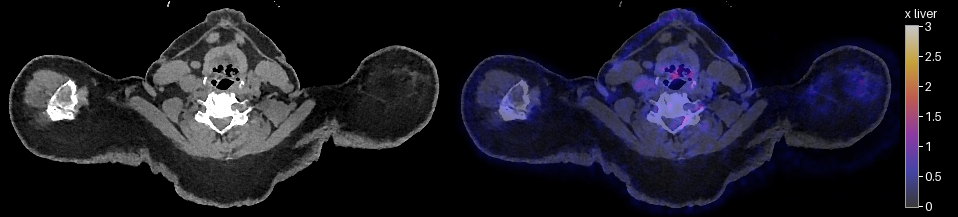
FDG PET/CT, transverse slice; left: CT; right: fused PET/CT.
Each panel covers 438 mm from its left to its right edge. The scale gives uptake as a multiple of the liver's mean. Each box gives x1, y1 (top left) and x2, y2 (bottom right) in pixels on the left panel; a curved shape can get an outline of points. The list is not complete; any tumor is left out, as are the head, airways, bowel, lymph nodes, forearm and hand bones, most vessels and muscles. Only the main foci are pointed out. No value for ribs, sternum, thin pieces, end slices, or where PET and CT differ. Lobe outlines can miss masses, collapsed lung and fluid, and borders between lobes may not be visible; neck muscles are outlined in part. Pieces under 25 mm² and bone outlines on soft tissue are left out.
The slice passes through the middle of the neck.
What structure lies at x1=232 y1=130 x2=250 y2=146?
Left deep back muscles (part).
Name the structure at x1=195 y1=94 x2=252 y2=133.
Cervical vertebra, mean uptake 0.5 times the liver's.
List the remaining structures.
Right scapula: x1=46 y1=80 x2=77 y2=125; mean uptake 0.3 times the liver's